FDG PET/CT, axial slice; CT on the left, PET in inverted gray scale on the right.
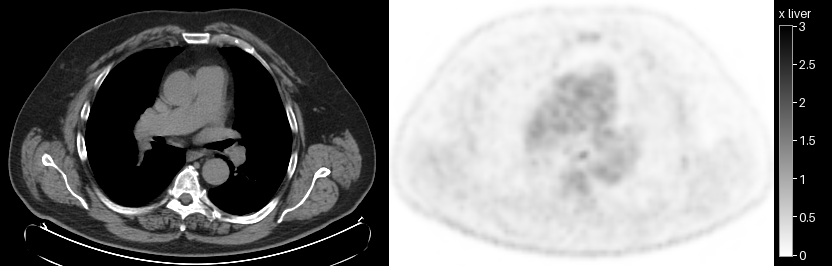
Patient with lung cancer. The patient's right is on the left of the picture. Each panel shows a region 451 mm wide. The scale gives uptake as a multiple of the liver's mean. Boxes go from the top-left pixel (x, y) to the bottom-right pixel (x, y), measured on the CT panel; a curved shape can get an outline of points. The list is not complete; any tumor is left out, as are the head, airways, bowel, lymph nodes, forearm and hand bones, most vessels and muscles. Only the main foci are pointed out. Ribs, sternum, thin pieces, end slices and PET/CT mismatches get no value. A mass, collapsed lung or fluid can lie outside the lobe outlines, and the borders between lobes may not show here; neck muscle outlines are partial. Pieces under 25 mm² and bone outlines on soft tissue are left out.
Thoracic level.
[{"structure": "left lower lobe", "location": "(209, 160) to (285, 214)", "uptake": "mean uptake 0.2 times the liver's"}, {"structure": "right lower lobe", "location": "(86, 134) to (183, 206)", "uptake": "mean uptake 0.3 times the liver's"}, {"structure": "right middle lobe", "location": "(90, 99) to (140, 138)"}, {"structure": "left upper lobe", "location": "(220, 48) to (291, 170)", "uptake": "mean uptake 0.2 times the liver's"}, {"structure": "right upper lobe", "location": "(95, 47) to (182, 112) and (86, 117) to (103, 134)", "uptake": "mean uptake 0.2 times the liver's"}, {"structure": "aorta", "location": "(163, 74) to (195, 105) and (202, 158) to (228, 185)", "uptake": "mean uptake 0.8 times the liver's"}, {"structure": "pulmonary artery", "location": "(145, 69) to (222, 135) and (233, 149) to (242, 161)", "uptake": "mean uptake 0.9 times the liver's"}, {"structure": "left deep back muscles", "location": "(187, 214) to (222, 232)", "uptake": "mean uptake 0.3 times the liver's"}, {"structure": "right deep back muscles", "location": "(144, 211) to (178, 230)", "uptake": "mean uptake 0.3 times the liver's"}, {"structure": "left scapula", "location": "outline (322, 167) (326, 168) (329, 172) (324, 176) (317, 177) (305, 199) (299, 205) (287, 211) (279, 221) (285, 210) (294, 207) (305, 196) (311, 186) (315, 173)"}, {"structure": "right scapula", "location": "outline (45, 154) (52, 159) (65, 175) (68, 186) (85, 202) (86, 207) (68, 189) (61, 172) (55, 167) (43, 163) (42, 157)"}, {"structure": "sternum", "location": "(182, 33) to (209, 43)"}, {"structure": "vertebrae (parts of two levels)", "location": "(167, 167) to (214, 220) and (180, 225) to (184, 230)", "uptake": "mean uptake 0.9 times the liver's"}, {"structure": "right ribs", "location": "(95, 66) to (110, 87) and (81, 103) to (89, 120) and (77, 135) to (86, 160) and (104, 199) to (135, 212)"}, {"structure": "left ribs", "location": "(247, 48) to (270, 70) and (286, 108) to (297, 131) and (288, 154) to (296, 177) and outline (203, 190) (207, 199) (218, 210) (231, 216) (252, 216) (275, 199) (276, 203) (265, 216) (254, 222) (220, 220) (213, 209) (200, 198)"}]